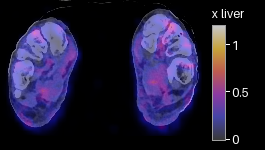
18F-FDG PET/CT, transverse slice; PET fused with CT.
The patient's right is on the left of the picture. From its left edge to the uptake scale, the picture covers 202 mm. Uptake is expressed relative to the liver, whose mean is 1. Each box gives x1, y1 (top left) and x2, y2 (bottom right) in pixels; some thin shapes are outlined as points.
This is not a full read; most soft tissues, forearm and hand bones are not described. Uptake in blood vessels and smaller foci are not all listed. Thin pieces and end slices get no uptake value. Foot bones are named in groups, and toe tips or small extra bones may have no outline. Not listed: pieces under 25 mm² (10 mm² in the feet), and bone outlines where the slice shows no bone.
Ankle or foot level.
Structures:
Left tarsal and metatarsal bones: x1=142 y1=13 x2=193 y2=84; mean uptake 0.2 times the liver's
Right tarsal and metatarsal bones: x1=14 y1=22 x2=65 y2=95; mean uptake 0.2 times the liver's